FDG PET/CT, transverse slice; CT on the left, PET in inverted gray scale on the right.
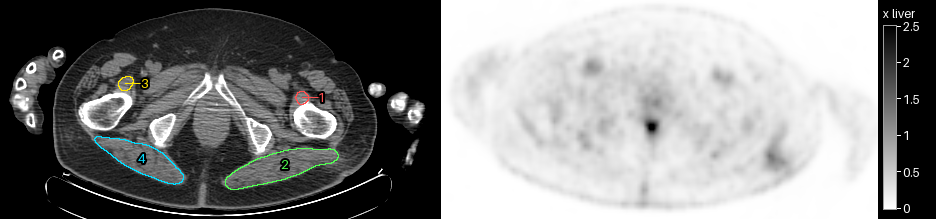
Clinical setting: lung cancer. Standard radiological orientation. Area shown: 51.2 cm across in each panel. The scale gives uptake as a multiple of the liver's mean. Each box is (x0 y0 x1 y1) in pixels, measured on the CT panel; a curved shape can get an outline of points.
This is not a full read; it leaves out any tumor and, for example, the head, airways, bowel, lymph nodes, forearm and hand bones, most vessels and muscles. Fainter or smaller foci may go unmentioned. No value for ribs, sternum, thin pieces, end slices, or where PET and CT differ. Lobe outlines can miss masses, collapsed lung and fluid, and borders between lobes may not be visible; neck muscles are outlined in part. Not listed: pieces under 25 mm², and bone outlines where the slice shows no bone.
The slice passes through the pelvis.
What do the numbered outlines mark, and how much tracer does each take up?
1: left iliopsoas
2: left gluteus maximus, mean uptake 0.3 times the liver's
3: right iliopsoas
4: right gluteus maximus, mean uptake 0.3 times the liver's
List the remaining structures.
Left ischium and pubic bone: outline 219,75 222,75 244,115 269,129 270,137 262,152 255,153 255,145 246,121 215,88; mean uptake 0.5 times the liver's
Right ischium: (150 113 174 146); mean uptake 0.6 times the liver's
Right pubic bone: (186 74 211 102)
Left femur: (293 102 337 138); mean uptake 0.4 times the liver's
Right femur: (79 92 132 130); mean uptake 0.4 times the liver's
There is also increased uptake at (207 123 214 130) (peak above 2.5 times the liver's mean, the top of the scale).